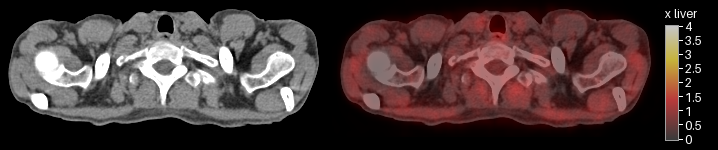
PET/CT with FDG, axial view; left: CT; right: fused PET/CT.
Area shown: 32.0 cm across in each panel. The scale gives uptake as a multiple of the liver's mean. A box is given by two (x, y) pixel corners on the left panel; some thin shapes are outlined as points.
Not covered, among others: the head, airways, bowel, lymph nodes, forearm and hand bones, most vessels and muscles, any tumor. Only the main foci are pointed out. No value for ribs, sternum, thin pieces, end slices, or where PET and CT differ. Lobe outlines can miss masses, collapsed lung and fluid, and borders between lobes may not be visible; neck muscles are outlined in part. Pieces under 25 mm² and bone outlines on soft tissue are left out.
Level of the thoracic inlet.
| Structure | Location | Uptake |
|---|---|---|
| left deep back muscles | (170, 82)-(196, 105) | mean uptake 1.0 times the liver's |
| right deep back muscles | (131, 80)-(156, 104) | mean uptake 0.9 times the liver's |
| left clavicle | (222, 48)-(231, 73) | - |
| right clavicle | (95, 54)-(108, 79) | - |
| right humerus | (34, 50)-(60, 77) | mean uptake 0.2 times the liver's |
| left scapula | (241, 52)-(294, 110) | mean uptake 0.5 times the liver's |
| right scapula | (44, 62)-(91, 87) and (31, 93)-(47, 108) | mean uptake 0.5 times the liver's |
| vertebrae (parts of two levels) | outline (167, 45) (178, 48) (181, 62) (176, 64) (162, 58) (150, 65) (160, 76) (169, 76) (182, 66) (186, 71) (173, 80) (162, 104) (159, 85) (138, 67) (131, 67) (130, 63) (146, 60) (151, 48) and (185, 72)-(198, 85) and (130, 74)-(136, 81) | mean uptake 0.7 times the liver's |
| right rib | (117, 49)-(145, 65) | - |
| left ribs | (184, 48)-(219, 65) and (196, 70)-(214, 82) | - |